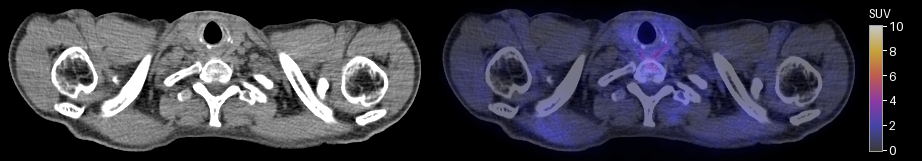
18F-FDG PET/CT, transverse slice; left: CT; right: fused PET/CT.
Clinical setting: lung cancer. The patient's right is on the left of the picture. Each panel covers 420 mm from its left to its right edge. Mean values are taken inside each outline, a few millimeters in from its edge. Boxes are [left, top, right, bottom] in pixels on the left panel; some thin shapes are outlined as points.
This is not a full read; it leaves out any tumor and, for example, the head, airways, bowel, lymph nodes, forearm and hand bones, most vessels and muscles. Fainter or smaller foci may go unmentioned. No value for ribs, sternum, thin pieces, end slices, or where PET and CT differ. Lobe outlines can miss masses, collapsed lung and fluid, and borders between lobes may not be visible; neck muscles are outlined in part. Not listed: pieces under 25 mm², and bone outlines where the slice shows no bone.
The slice passes through the thoracic inlet.
| Structure | Location | Uptake |
|---|---|---|
| left thyroid lobe | [228, 35, 239, 53] | - |
| right thyroid lobe | [189, 31, 197, 43] | - |
| left deep back muscles | [222, 99, 247, 123] | SUVmean about 1.3 |
| right deep back muscles | [181, 98, 206, 120] | SUVmean about 0.8 |
| left clavicle | outline 280,52 296,64 316,96 333,109 333,121 314,113 300,97 281,65 | SUVmean about 0.5 |
| right clavicle | outline 147,55 150,55 149,65 136,95 119,111 103,115 101,107 104,101 131,79 | SUVmean about 0.7 |
| left humerus | [341, 56, 387, 107] | SUVmean about 0.3 |
| right humerus | [52, 46, 97, 99] | SUVmean about 0.4 |
| left scapula | [356, 108, 384, 125] and [314, 79, 327, 103] | SUVmean about 0.4 |
| right scapula | [55, 101, 83, 117] | SUVmean about 0.5 |
| vertebrae (parts of two levels) | [199, 59, 231, 81] and outline 198,82 213,96 221,95 227,89 235,90 234,94 228,95 218,107 217,118 220,125 210,125 212,113 208,102 193,88 193,84 and [228, 86, 254, 103] and [178, 90, 189, 100] | SUVmean about 1.9 |
| right rib | [165, 65, 196, 85] | - |
| left ribs | [255, 75, 272, 88] and [243, 82, 266, 101] | - |
Focal uptake in the lower neck, near the midline, next to the spine and the left thyroid lobe, at [217, 44, 233, 60]: peak SUV 3.1 in this picture. Focal uptake in the lower neck, near the midline, next to the spine, at [206, 50, 209, 58]: peak SUV 2.8 in this picture.